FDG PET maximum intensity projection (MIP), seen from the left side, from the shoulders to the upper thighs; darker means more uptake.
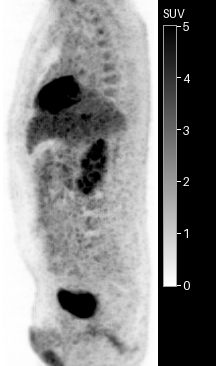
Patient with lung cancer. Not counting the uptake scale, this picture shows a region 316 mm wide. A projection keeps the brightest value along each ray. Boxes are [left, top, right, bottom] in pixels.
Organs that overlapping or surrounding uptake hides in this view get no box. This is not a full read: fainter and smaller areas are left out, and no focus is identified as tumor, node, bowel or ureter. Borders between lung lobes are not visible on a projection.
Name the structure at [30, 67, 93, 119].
Heart, peak over SUV 5, where the scale ends.
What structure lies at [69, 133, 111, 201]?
Kidney region, peak over SUV 5, where the scale ends.
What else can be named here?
Urinary bladder: [56, 290, 98, 320]; peak over SUV 5, where the scale ends
Liver: [23, 82, 126, 158]; projected value about SUV 3.5